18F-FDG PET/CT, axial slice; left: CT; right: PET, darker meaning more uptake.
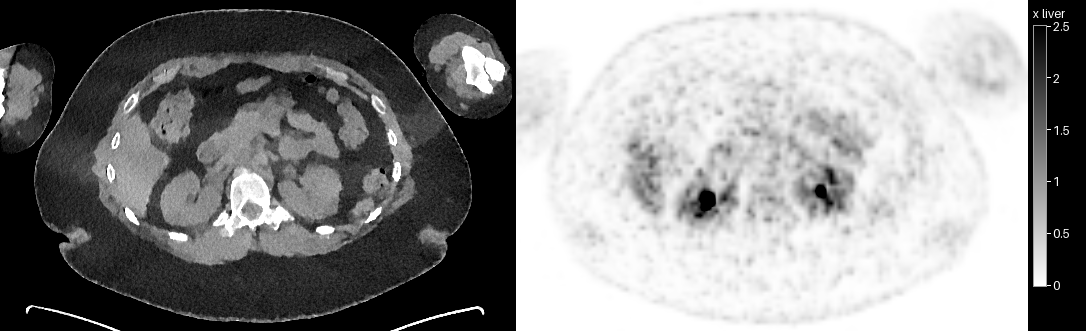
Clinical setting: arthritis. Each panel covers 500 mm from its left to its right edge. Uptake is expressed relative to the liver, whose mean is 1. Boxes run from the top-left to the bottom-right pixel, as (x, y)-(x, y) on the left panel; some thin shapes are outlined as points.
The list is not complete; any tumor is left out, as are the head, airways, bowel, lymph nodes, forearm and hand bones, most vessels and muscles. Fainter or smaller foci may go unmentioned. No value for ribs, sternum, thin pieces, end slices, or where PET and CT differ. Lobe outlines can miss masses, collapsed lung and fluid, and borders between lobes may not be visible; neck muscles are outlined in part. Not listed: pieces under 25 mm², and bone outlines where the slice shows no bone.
Abdomen.
[{"structure": "left kidney", "location": "(279, 166)-(341, 217)", "uptake": "about 1.3 x liver"}, {"structure": "right kidney", "location": "(159, 169)-(221, 225)", "uptake": "about 1.4 x liver"}, {"structure": "liver", "location": "(116, 119)-(160, 213) and (239, 79)-(263, 90)", "uptake": "here 0.9 times the whole liver's mean"}, {"structure": "pancreas", "location": "(213, 114)-(275, 148)", "uptake": "about 0.6 x liver"}, {"structure": "spleen", "location": "(356, 200)-(370, 211)"}, {"structure": "stomach with its contents", "location": "(245, 97)-(286, 118)"}, {"structure": "aorta", "location": "(250, 149)-(269, 168)", "uptake": "about 0.8 x liver"}, {"structure": "IVC", "location": "(219, 148)-(240, 164)"}, {"structure": "left paraspinal muscles", "location": "(260, 226)-(322, 254)", "uptake": "about 0.1 x liver"}, {"structure": "right paraspinal muscles", "location": "(183, 230)-(250, 260)", "uptake": "about 0.1 x liver"}, {"structure": "left humerus", "location": "(462, 45)-(492, 91)", "uptake": "about 0.3 x liver"}, {"structure": "right humerus", "location": "(0, 74)-(5, 116)"}, {"structure": "vertebra", "location": "(227, 174)-(280, 250)", "uptake": "about 0.7 x liver"}, {"structure": "right ribs", "location": "(124, 93)-(137, 111) and (112, 133)-(119, 148) and (107, 164)-(114, 182) and (124, 207)-(139, 225) and (214, 213)-(229, 225) and (169, 232)-(187, 240)"}, {"structure": "left ribs", "location": "(372, 95)-(384, 112) and (388, 130)-(396, 145) and (394, 163)-(400, 180) and (365, 207)-(380, 222) and (275, 208)-(293, 219) and (316, 226)-(333, 233)"}]
Increased uptake in or close to the left kidney lies at (298, 184)-(316, 205) and (311, 170)-(318, 183); highest among them: peak above the display maximum of 2.5 x liver. On PET there is increased uptake at (179, 189)-(199, 216), in or next to the right kidney (peak above the display maximum of 2.5 x liver).